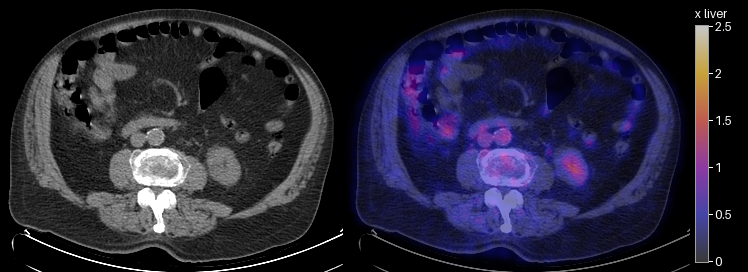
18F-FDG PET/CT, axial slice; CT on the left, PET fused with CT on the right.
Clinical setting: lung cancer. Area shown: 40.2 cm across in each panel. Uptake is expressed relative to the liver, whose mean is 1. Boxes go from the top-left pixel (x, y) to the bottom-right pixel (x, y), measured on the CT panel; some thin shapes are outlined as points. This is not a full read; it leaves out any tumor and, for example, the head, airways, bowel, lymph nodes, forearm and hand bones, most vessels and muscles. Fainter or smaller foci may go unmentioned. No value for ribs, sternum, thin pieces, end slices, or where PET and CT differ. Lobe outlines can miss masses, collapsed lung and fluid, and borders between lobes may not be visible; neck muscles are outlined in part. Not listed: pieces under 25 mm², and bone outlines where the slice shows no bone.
The slice passes through the abdomen.
On this slice:
- Left kidney: (207, 147) to (241, 184); mean uptake 0.8 times the liver's
- Aorta: (147, 128) to (164, 145); mean uptake 0.9 times the liver's
- Inferior vena cava: (130, 132) to (146, 146)
- Left deep back muscles: (165, 202) to (211, 236); mean uptake 0.4 times the liver's
- Right deep back muscles: (101, 202) to (153, 232); mean uptake 0.5 times the liver's
- Left psoas: (187, 159) to (204, 191); mean uptake 0.3 times the liver's
- Right psoas: (110, 151) to (131, 187); mean uptake 0.4 times the liver's
- Vertebrae (parts of two levels): (133, 149) to (180, 186) and (138, 188) to (149, 205) and (164, 190) to (175, 207) and (143, 193) to (169, 232); mean uptake 0.4 times the liver's